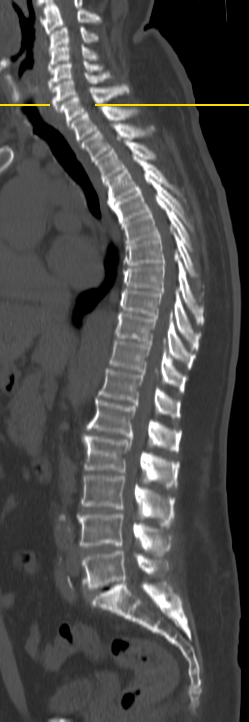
Sagittal CT along the spine; the yellow line, broken over the vertebra, marks the level of the next picture.
Level: C7.
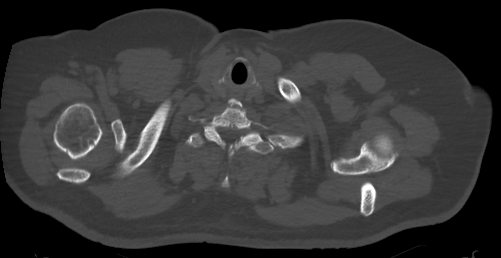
Axial CT, bone window.
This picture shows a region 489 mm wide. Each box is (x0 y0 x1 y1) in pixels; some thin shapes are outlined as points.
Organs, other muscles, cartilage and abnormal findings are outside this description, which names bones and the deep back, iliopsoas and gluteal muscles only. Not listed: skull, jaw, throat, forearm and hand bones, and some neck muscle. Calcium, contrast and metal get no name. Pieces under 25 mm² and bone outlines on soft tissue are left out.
[{"structure": "part of C6", "location": "(228 99 240 105)"}, {"structure": "C7 vertebra", "location": "outline 227,108 242,110 251,122 247,128 216,126 214,129 224,142 223,147 206,138 201,123 189,119 204,119 209,123 and (230 137 250 148)"}, {"structure": "part of T1", "location": "(246 133 273 154) and (187 134 202 146) and (223 177 227 185)"}, {"structure": "left 1st rib", "location": "(266 134 303 148)"}, {"structure": "left clavicle", "location": "(278 77 300 104)"}, {"structure": "right clavicle", "location": "outline 166,102 169,108 148,156 128,174 117,174 119,159 136,146 144,128"}, {"structure": "left humerus", "location": "(367 131 396 155)"}, {"structure": "right humerus", "location": "(53 103 102 161)"}, {"structure": "left scapula", "location": "outline 365,142 381,156 397,152 390,166 367,176 376,191 376,200 372,212 366,215 360,210 360,179 339,174 332,167 332,162 339,157 357,155"}, {"structure": "right scapula", "location": "(58 165 90 183) and (112 120 126 157)"}, {"structure": "left deep back muscles", "location": "(235 153 267 192)"}, {"structure": "right deep back muscles", "location": "(191 147 221 181)"}]